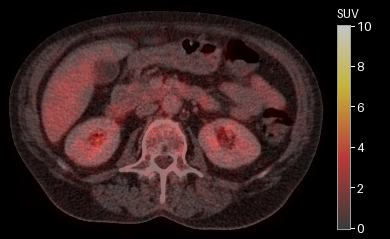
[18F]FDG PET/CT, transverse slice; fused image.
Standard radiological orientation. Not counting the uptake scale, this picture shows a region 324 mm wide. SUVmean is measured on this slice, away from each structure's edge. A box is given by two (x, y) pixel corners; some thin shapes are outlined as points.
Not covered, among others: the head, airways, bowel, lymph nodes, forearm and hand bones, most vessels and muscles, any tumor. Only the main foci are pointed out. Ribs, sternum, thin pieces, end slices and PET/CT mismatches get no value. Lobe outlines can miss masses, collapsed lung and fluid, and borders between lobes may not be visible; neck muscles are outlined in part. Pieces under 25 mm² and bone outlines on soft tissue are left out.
Abdomen.
Outlined structures:
- Gallbladder: (93, 59)-(119, 82); SUVmean about 0.9
- Left kidney: (198, 118)-(260, 168); SUVmean about 1.9
- Right kidney: (64, 118)-(119, 165); SUVmean about 1.9
- Liver: (41, 41)-(132, 142); SUVmean about 1.7
- Pancreas: (127, 81)-(154, 98); SUVmean about 1.4
- Stomach: (129, 38)-(220, 72); SUVmean about 0.8
- Aorta: (161, 93)-(180, 112); SUVmean about 1.6
- Inferior vena cava: (137, 103)-(156, 115)
- Left deep back muscles: (169, 178)-(226, 215); SUVmean about 0.6
- Right deep back muscles: (95, 176)-(159, 214); SUVmean about 0.5
- Left psoas: (192, 135)-(205, 168)
- Right psoas: (121, 133)-(134, 162)
- Vertebra: outline (158, 120) (170, 120) (178, 126) (186, 141) (184, 160) (190, 168) (203, 175) (188, 171) (181, 177) (175, 171) (168, 171) (163, 202) (158, 171) (151, 170) (141, 177) (137, 171) (119, 171) (141, 159) (142, 138) (148, 126); SUVmean about 1.7
- Left rib: (258, 170)-(268, 177)